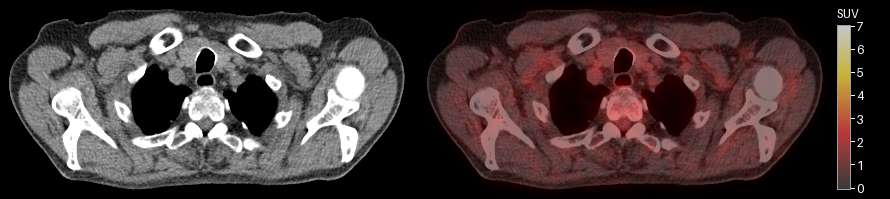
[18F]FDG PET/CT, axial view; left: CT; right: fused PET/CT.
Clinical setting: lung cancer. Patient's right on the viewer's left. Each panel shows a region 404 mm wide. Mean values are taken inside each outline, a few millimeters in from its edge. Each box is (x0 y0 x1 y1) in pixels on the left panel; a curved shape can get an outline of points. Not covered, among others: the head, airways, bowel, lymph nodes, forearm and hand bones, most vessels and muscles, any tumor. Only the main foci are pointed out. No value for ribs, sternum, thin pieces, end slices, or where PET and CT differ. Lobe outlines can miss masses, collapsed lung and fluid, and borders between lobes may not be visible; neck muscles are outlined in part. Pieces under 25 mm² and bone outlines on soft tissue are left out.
Level of the thoracic inlet.
[{"structure": "upper lobe of the left lung", "location": "(225 77 275 133)", "uptake": "mean SUV 0.4"}, {"structure": "upper lobe of the right lung", "location": "(133 66 189 132)", "uptake": "mean SUV 0.4"}, {"structure": "left lobe of the thyroid", "location": "(204 39 229 70)"}, {"structure": "right lobe of the thyroid", "location": "(179 38 203 66)", "uptake": "mean SUV 1.3"}, {"structure": "left paraspinal muscles", "location": "(210 143 238 167)", "uptake": "mean SUV 0.7"}, {"structure": "right paraspinal muscles", "location": "(168 143 200 167)", "uptake": "mean SUV 0.9"}, {"structure": "left clavicle", "location": "(229 34 262 57)", "uptake": "mean SUV 0.8"}, {"structure": "right clavicle", "location": "(149 28 180 53)", "uptake": "mean SUV 0.6"}, {"structure": "left humerus", "location": "(332 65 365 102)", "uptake": "mean SUV 0.5"}, {"structure": "left scapula", "location": "(305 89 359 160)", "uptake": "mean SUV 0.8"}, {"structure": "right scapula", "location": "outline 68,87 80,92 85,108 110,140 90,130 82,130 76,141 78,168 68,165 62,142 69,120 52,106 54,95", "uptake": "mean SUV 1.0"}, {"structure": "vertebrae (parts of three levels)", "location": "(202 88 213 92) and (188 97 223 119) and (168 123 201 149) and (208 123 226 135) and (222 136 241 150)", "uptake": "mean SUV 1.8"}, {"structure": "right ribs", "location": "(128 66 144 82) and (183 98 188 108) and (116 102 131 121) and (134 130 174 146)"}, {"structure": "left ribs", "location": "(265 76 280 90) and (225 101 229 109) and (274 111 290 127) and (243 140 257 147)"}]